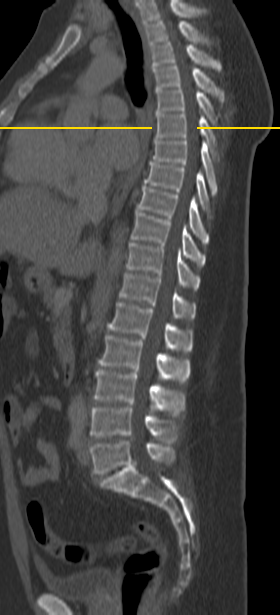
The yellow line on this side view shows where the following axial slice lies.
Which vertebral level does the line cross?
Level: T6.
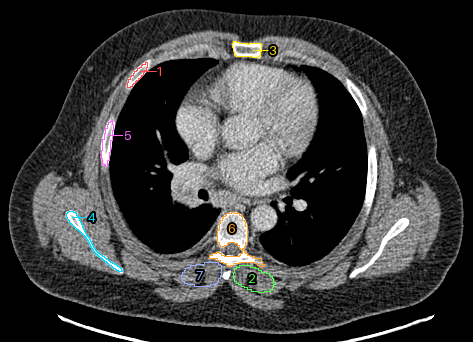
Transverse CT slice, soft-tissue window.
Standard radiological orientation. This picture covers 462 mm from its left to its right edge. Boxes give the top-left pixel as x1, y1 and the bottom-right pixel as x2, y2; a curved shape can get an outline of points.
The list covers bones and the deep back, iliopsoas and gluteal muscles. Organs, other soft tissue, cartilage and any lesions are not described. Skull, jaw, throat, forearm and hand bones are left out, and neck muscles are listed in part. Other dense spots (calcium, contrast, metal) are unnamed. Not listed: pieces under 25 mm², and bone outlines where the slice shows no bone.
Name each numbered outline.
1: right 5th rib
2: left deep back muscles
3: sternum
4: right scapula
5: right 6th rib
6: T6 vertebra
7: right deep back muscles
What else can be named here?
Part of T5: x1=223 y1=270 x2=228 y2=278
Left 5th rib: x1=347 y1=81 x2=366 y2=115
Left 6th rib: x1=365 y1=150 x2=375 y2=214
Left scapula: outline 401,218 408,221 407,225 386,242 378,257 370,265 351,275 353,271 371,260 379,250 386,234